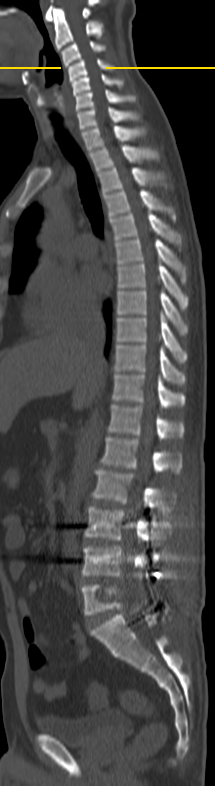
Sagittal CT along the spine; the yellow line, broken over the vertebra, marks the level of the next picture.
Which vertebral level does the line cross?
Level: C4.
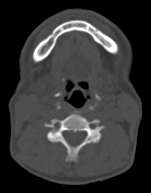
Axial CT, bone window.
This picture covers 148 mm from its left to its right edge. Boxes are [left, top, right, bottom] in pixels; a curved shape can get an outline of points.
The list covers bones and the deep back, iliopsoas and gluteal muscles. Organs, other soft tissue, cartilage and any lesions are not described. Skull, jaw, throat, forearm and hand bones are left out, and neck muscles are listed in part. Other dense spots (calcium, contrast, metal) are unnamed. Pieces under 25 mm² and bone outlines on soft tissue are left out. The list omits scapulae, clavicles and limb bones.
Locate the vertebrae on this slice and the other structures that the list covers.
[{"structure": "C4 vertebra", "location": "[44, 115, 103, 161]"}]